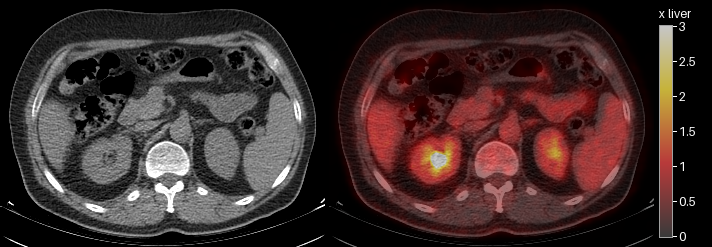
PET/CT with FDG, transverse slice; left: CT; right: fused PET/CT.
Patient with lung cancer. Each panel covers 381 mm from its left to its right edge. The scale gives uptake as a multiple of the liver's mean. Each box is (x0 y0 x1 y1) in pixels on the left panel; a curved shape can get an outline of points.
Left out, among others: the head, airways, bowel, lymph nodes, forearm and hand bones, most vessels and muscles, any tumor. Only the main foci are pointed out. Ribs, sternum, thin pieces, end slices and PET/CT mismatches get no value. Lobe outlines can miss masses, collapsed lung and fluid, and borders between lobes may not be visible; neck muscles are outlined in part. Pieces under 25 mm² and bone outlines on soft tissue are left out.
The slice passes through the abdomen.
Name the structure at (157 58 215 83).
Stomach with its contents, about 0.3 x liver.
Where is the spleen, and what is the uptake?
At (243 93 294 189); about 0.8 x liver.
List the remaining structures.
Right paraspinal muscles: (111 193 165 222); about 0.3 x liver
Pancreas: (131 86 162 118); about 0.7 x liver
Liver: (38 100 71 171); here 1.0 times the whole liver's mean
Left ribs: (294 101 300 121) and (273 166 289 186) and (197 188 206 194) and (236 196 253 204)
IVC: (135 121 156 130)
Right kidney: (82 135 131 184); about 1.5 x liver
Vertebrae (parts of two levels): (146 141 188 177) and (178 181 182 188) and (155 184 160 190) and outline 176,185 180,187 180,190 176,191 171,199 173,210 170,212 167,210 167,196 157,190 160,186 170,189; about 0.9 x liver
Left adrenal: (196 119 211 124)
Left paraspinal muscles: (175 191 232 221); about 0.3 x liver
Aorta: (170 118 190 140); about 0.9 x liver
Right ribs: (32 90 43 116) and (45 170 62 192) and (128 190 139 200) and (85 204 104 211)
Left kidney: (204 127 239 177); about 1.2 x liver
Increased uptake in or close to the right kidney lies at (100 151 120 171); peak above the display maximum of 3 x liver.